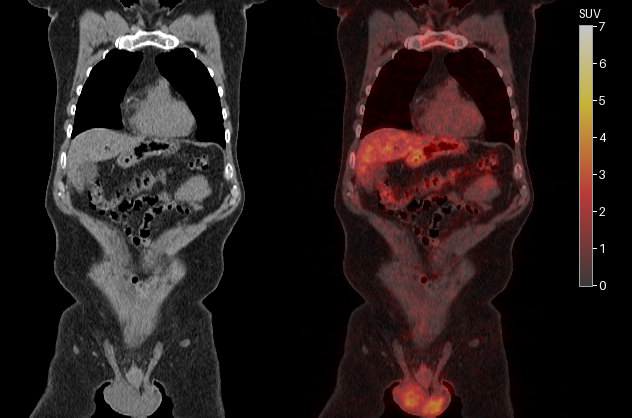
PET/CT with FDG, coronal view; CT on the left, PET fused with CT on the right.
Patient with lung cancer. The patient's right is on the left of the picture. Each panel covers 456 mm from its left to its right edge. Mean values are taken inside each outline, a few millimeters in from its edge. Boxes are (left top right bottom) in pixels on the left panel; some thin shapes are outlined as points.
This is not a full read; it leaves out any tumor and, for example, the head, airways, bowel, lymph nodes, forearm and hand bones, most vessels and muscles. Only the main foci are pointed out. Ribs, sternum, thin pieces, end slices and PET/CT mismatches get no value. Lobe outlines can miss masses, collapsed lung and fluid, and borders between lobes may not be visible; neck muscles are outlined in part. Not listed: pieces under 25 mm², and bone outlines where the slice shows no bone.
The plane lies in the front part of the trunk.
| Structure | Location | Uptake |
|---|---|---|
| gallbladder | (72 161 96 188) | SUVmean 1.4, below the liver |
| liver | (67 127 142 181) | SUVmean 2.5 |
| right middle lobe | (71 84 124 136) | SUVmean 0.4, well below the liver |
| left upper lobe | (155 49 224 145) | SUVmean 0.4, well below the liver |
| right upper lobe | (85 51 141 87) | SUVmean 0.4, well below the liver |
| stomach | (117 139 178 168) | SUVmean 2.3, similar to the liver |
| myocardium | (162 99 194 136) | SUVmean 1.0, below the liver |
| left ventricle | (169 105 189 132) | SUVmean 1.3, below the liver |
| right ventricle | (129 81 173 136) | SUVmean 1.1, below the liver |
| sternum | (131 30 166 48) | - |
| right ribs | (115 37 122 48) and (102 51 107 57) and (87 67 90 76) and (77 86 81 95) and (70 105 74 113) and (67 126 70 136) and (61 152 65 166) | - |
| left ribs | (174 37 177 46) and (190 49 196 57) and (207 67 212 76) and (218 86 222 96) and (223 109 225 119) and (225 129 229 141) and (225 163 231 175) | - |